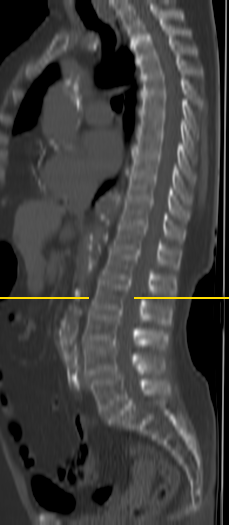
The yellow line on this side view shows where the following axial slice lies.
Level: L2.
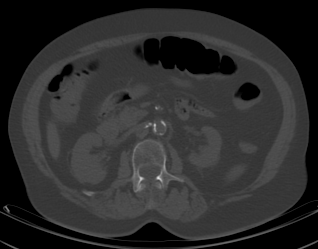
Transverse CT slice, bone window.
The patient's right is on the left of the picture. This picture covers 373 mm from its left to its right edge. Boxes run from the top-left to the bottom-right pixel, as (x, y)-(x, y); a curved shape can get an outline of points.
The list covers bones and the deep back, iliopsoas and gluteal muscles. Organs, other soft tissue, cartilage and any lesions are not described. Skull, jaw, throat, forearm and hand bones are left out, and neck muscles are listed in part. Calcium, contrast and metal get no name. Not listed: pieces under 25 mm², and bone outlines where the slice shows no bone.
Anatomy:
Part of L1: (140, 184)-(144, 189)
L2 vertebra: (131, 140)-(182, 191)
Right 12th rib: (83, 191)-(93, 195)
Left deep back muscles: (158, 184)-(204, 218)
Right deep back muscles: (92, 191)-(145, 217)
Left psoas: (170, 149)-(180, 172)
Right psoas: (119, 153)-(129, 178)